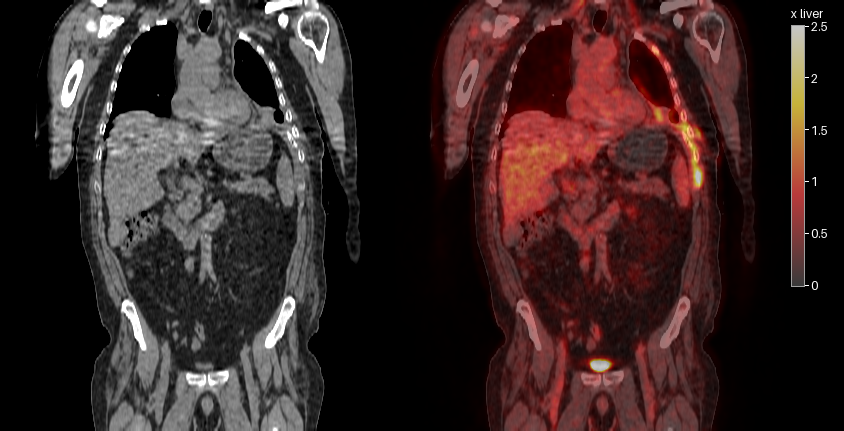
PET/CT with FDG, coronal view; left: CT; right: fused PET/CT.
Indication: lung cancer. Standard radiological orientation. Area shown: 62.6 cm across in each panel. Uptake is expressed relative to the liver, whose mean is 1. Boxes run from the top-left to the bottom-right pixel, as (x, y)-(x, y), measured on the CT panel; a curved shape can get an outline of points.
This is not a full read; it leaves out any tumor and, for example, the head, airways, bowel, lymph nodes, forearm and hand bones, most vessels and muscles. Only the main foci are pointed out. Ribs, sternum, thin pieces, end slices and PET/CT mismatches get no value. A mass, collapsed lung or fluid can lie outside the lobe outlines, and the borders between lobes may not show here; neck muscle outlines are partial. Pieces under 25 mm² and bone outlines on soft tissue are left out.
The plane lies in the middle of the trunk.
[{"structure": "urinary bladder", "location": "(196, 365)-(212, 371)"}, {"structure": "liver", "location": "(104, 109)-(208, 246)", "uptake": "mean uptake on this slice 0.9 times the whole liver's mean"}, {"structure": "left lower lobe", "location": "(275, 119)-(280, 121)"}, {"structure": "right lower lobe", "location": "(110, 109)-(125, 118) and (104, 125)-(110, 136)"}, {"structure": "right middle lobe", "location": "(114, 84)-(173, 118)", "uptake": "mean uptake 0.3 times the liver's"}, {"structure": "left upper lobe", "location": "(234, 41)-(282, 121)", "uptake": "mean uptake 0.3 times the liver's"}, {"structure": "right upper lobe", "location": "(117, 22)-(176, 86)", "uptake": "mean uptake 0.3 times the liver's"}, {"structure": "pancreas", "location": "(227, 178)-(272, 199) and (177, 191)-(200, 224) and (196, 178)-(203, 186)", "uptake": "mean uptake 0.5 times the liver's"}, {"structure": "spleen", "location": "(276, 153)-(294, 205)", "uptake": "mean uptake 0.8 times the liver's"}, {"structure": "stomach", "location": "(213, 125)-(272, 171)", "uptake": "mean uptake 0.2 times the liver's"}, {"structure": "myocardium", "location": "outline (223, 87) (229, 87) (230, 91) (239, 91) (240, 94) (244, 94) (251, 106) (251, 115) (246, 124) (242, 124) (241, 127) (234, 127) (233, 130) (222, 130) (221, 127) (213, 127) (204, 115) (204, 112) (209, 112) (209, 115) (213, 116) (219, 125) (239, 125) (242, 119) (245, 118) (246, 106) (239, 96) (222, 96) (221, 99) (217, 99) (214, 96) (216, 91) (222, 91)"}, {"structure": "right atrium", "location": "(170, 87)-(200, 124)", "uptake": "mean uptake 0.8 times the liver's"}, {"structure": "left ventricle", "location": "(204, 97)-(245, 124)", "uptake": "mean uptake 0.8 times the liver's"}, {"structure": "right ventricle", "location": "(200, 112)-(208, 124)"}, {"structure": "aorta", "location": "(180, 41)-(220, 105) and (201, 234)-(210, 268)", "uptake": "mean uptake 0.8 times the liver's"}, {"structure": "left common iliac artery", "location": "(209, 269)-(215, 280)"}, {"structure": "left external iliac or femoral artery", "location": "(243, 344)-(249, 352)"}, {"structure": "right external iliac artery", "location": "(162, 344)-(167, 355)"}, {"structure": "right common iliac artery", "location": "(199, 269)-(204, 280)"}, {"structure": "left external iliac or femoral vein", "location": "(240, 350)-(252, 386)"}, {"structure": "right external iliac or femoral vein", "location": "(160, 350)-(169, 389)", "uptake": "mean uptake 0.6 times the liver's"}, {"structure": "portal and splenic vein", "location": "(182, 175)-(203, 193) and (223, 178)-(258, 186) and (174, 159)-(178, 165)"}, {"structure": "pulmonary artery", "location": "(203, 66)-(219, 86)", "uptake": "mean uptake 0.7 times the liver's"}, {"structure": "left gluteus minimus", "location": "(285, 322)-(292, 336)"}, {"structure": "right gluteus minimus", "location": "(127, 322)-(132, 346)"}, {"structure": "left iliopsoas", "location": "(252, 306)-(280, 386)", "uptake": "mean uptake 0.3 times the liver's"}, {"structure": "right iliopsoas", "location": "(139, 322)-(160, 386)", "uptake": "mean uptake 0.4 times the liver's"}, {"structure": "left ilium", "location": "outline (287, 297) (291, 297) (294, 305) (289, 318) (286, 319) (283, 333) (275, 340) (273, 346) (265, 346) (265, 340) (274, 330) (280, 318) (284, 300)", "uptake": "mean uptake 0.4 times the liver's"}, {"structure": "left pubic bone", "location": "(208, 372)-(227, 386)", "uptake": "mean uptake 0.4 times the liver's"}, {"structure": "right ilium", "location": "outline (125, 300) (129, 300) (134, 306) (141, 336) (144, 340) (144, 349) (141, 349) (139, 340) (134, 336) (133, 325) (130, 319) (127, 318) (126, 312) (121, 311) (122, 303)", "uptake": "mean uptake 0.5 times the liver's"}, {"structure": "right pubic bone near the pubic tubercle", "location": "(187, 375)-(204, 386)", "uptake": "mean uptake 0.5 times the liver's"}, {"structure": "left clavicle", "location": "(266, 0)-(288, 11) and (296, 0)-(301, 2)"}, {"structure": "left femur", "location": "(272, 428)-(277, 430)"}, {"structure": "left humerus", "location": "(298, 12)-(328, 61)", "uptake": "mean uptake 0.2 times the liver's"}, {"structure": "right humerus", "location": "(62, 59)-(82, 105) and (86, 19)-(97, 30)", "uptake": "mean uptake 0.3 times the liver's"}, {"structure": "left scapula", "location": "(279, 0)-(317, 30)", "uptake": "mean uptake 0.4 times the liver's"}, {"structure": "right scapula", "location": "(93, 0)-(130, 36)", "uptake": "mean uptake 0.4 times the liver's"}, {"structure": "vertebra", "location": "(201, 0)-(208, 2)"}, {"structure": "right ribs", "location": "(157, 19)-(166, 24) and (139, 25)-(148, 30) and (124, 47)-(129, 55) and (116, 66)-(120, 71) and (111, 81)-(115, 90) and (107, 103)-(111, 111) and (100, 125)-(104, 133) and (97, 147)-(100, 158) and (95, 181)-(99, 190)"}, {"structure": "left ribs", "location": "(240, 31)-(249, 40) and (258, 47)-(263, 55) and (270, 62)-(274, 71) and (275, 78)-(280, 86) and (280, 94)-(284, 105) and (286, 112)-(291, 121) and (293, 128)-(298, 136) and (299, 150)-(303, 161)"}]
There is a focus of increased uptake in the chest, left of the midline, next to the left upper lobe (peak uptake 1.5 times the liver's mean), at (261, 109)-(263, 111).
There is also increased uptake at (300, 169)-(305, 183) (peak above 2.5 times the liver's mean, the top of the scale).